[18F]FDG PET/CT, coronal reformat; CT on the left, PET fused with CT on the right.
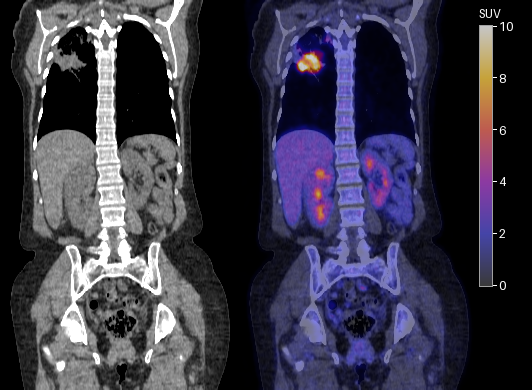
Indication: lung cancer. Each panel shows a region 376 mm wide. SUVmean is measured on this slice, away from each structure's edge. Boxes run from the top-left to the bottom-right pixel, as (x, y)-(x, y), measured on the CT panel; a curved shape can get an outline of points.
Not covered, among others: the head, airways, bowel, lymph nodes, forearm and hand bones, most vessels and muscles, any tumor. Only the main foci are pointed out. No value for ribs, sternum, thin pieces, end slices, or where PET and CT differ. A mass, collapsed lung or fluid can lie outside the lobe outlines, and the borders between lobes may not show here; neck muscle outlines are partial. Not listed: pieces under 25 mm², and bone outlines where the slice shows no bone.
The plane lies in the back part of the trunk.
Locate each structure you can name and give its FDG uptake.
On this slice:
- Right adrenal gland: (89, 157)-(93, 163)
- Left kidney: (121, 149)-(153, 205); SUVmean 3.5
- Right kidney: (65, 166)-(95, 228); SUVmean 3.9
- Liver: (37, 129)-(93, 228); SUVmean 2.7
- Left lower lobe: (116, 44)-(175, 144); SUVmean 0.4
- Right lower lobe: (37, 58)-(97, 141); SUVmean 0.6
- Left upper lobe: (117, 21)-(164, 67); SUVmean 0.3
- Right upper lobe: (55, 28)-(94, 64); SUVmean 1.2
- Pancreas: (145, 154)-(156, 163)
- Spleen: (131, 135)-(174, 160); SUVmean 1.9
- Stomach: (128, 140)-(136, 144)
- Left deep back muscles: (105, 5)-(119, 25); SUVmean 0.9
- Right deep back muscles: (85, 9)-(100, 27); SUVmean 1.1
- Left gluteus maximus: (182, 282)-(203, 335); SUVmean 0.7
- Right gluteus maximus: (31, 296)-(48, 337); SUVmean 0.7
- Left gluteus medius: (158, 252)-(180, 303); SUVmean 0.8
- Right gluteus medius: (43, 250)-(69, 302); SUVmean 0.7
- Left psoas: (124, 187)-(141, 233); SUVmean 0.8
- Right psoas: (85, 192)-(98, 235); SUVmean 1.0
- Left ilium: (143, 243)-(160, 295); SUVmean 1.6
- Left ilium, acetabulum and ischium: (154, 303)-(174, 344); SUVmean 1.5
- Left inferior pubic (ischiopubic) ramus and ischium: (145, 350)-(151, 363)
- Right ilium and acetabulum: (61, 245)-(87, 344); SUVmean 1.5
- Right inferior pubic (ischiopubic) ramus and ischium: (93, 353)-(98, 363)
- Sacrum: (82, 257)-(147, 288); SUVmean 1.8
- Right femur: (56, 362)-(64, 372) and (63, 327)-(70, 337) and (43, 348)-(49, 356)
- Left scapula: outline (175, 0) (182, 0) (182, 4) (169, 26) (169, 34) (175, 56) (175, 76) (173, 76) (175, 61) (168, 33) (163, 25) (156, 22) (156, 19) (166, 21) (172, 13); SUVmean 0.7
- Right scapula: outline (37, 12) (39, 12) (40, 20) (45, 30) (52, 30) (55, 28) (44, 38) (39, 59) (39, 72) (38, 58) (43, 41) (43, 31)
- Vertebrae (parts of 16 levels): (101, 10)-(102, 16) and (99, 19)-(108, 29) and (92, 30)-(102, 37) and (106, 30)-(114, 36) and (98, 42)-(113, 55) and (98, 56)-(113, 69) and (98, 70)-(113, 83) and (97, 84)-(113, 95) and (96, 98)-(113, 111) and (96, 112)-(114, 127) and (96, 129)-(115, 144) and (96, 147)-(118, 163) and (98, 164)-(121, 183) and (98, 185)-(124, 204) and (101, 206)-(124, 225) and (119, 227)-(126, 237) and (98, 229)-(105, 239) and (118, 240)-(130, 254) and (88, 241)-(108, 254); SUVmean 2.1
- Right ribs: (67, 21)-(77, 27) and (85, 26)-(91, 32) and (51, 37)-(57, 44) and (93, 38)-(97, 48) and (46, 52)-(51, 62) and (43, 70)-(47, 79) and (42, 87)-(44, 97) and (38, 108)-(41, 121) and (33, 136)-(36, 148) and (33, 171)-(36, 179) and (39, 199)-(41, 202)
- Left ribs: (123, 14)-(148, 25) and (115, 26)-(120, 30) and (154, 35)-(160, 43) and (114, 38)-(116, 46) and (163, 52)-(167, 60) and (167, 70)-(171, 79) and (169, 89)-(172, 99) and (171, 110)-(174, 121) and (176, 135)-(178, 144) and (178, 163)-(180, 172) and (175, 189)-(177, 193)
Increased uptake in or close to the left kidney lies at (127, 157)-(133, 169), (137, 191)-(144, 204) and (144, 178)-(148, 186); highest among them: peak SUV 6.4 in this picture. On PET there is increased uptake at (74, 187)-(82, 200), (76, 168)-(91, 179) and (76, 203)-(86, 221), in or next to the right kidney (brightest of these: peak SUV 8.1 in this picture).
Focal uptake in the right lung field, in or next to the right lower lobe, at (57, 51)-(83, 72): peak above SUV 10, the top of the scale.